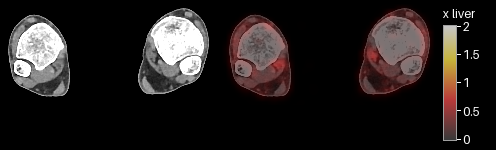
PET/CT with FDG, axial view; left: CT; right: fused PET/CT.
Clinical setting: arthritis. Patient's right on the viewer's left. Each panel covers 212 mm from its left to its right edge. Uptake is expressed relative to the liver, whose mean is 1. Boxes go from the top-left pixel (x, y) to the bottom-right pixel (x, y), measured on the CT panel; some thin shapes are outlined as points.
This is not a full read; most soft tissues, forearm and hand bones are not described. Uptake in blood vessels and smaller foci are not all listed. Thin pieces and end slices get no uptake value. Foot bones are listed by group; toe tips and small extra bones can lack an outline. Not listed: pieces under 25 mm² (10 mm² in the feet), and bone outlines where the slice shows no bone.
The slice passes through the lower legs.
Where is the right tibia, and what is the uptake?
At (16, 23) to (62, 70); mean uptake 0.1 times the liver's.
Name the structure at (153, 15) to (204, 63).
Left tibia, mean uptake 0.1 times the liver's.
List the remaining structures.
Left fibula: (180, 55) to (201, 74); mean uptake 0.1 times the liver's
Right fibula: (13, 58) to (30, 76); mean uptake 0.1 times the liver's